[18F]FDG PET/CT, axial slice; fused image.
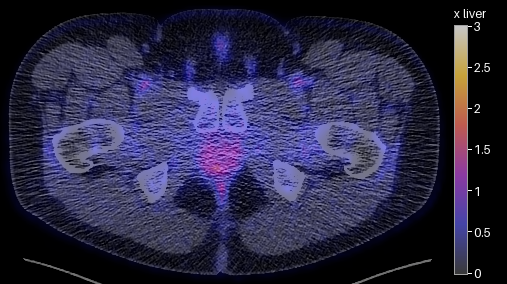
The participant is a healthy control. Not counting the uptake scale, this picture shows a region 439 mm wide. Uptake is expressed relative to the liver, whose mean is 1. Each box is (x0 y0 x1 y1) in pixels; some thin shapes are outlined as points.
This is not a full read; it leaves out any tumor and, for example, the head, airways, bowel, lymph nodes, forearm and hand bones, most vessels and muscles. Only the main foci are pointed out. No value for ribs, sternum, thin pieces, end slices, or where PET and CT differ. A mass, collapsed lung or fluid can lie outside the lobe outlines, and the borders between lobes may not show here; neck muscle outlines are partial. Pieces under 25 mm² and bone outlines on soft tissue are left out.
The slice passes through the pelvis.
Structures:
Left gluteus maximus: (241 178 386 253); mean uptake 0.2 times the liver's
Right gluteus maximus: (49 172 203 251); mean uptake 0.2 times the liver's
Left iliopsoas: (313 83 346 111); mean uptake 0.2 times the liver's
Right iliopsoas: (99 84 129 111); mean uptake 0.2 times the liver's
Left pubic bone: (221 84 254 132); mean uptake 0.6 times the liver's
Left ischium: (273 158 305 200); mean uptake 0.4 times the liver's
Right pubic bone: (187 87 219 132); mean uptake 0.6 times the liver's
Right ischium: (136 161 166 202); mean uptake 0.4 times the liver's
Left femur: (313 121 385 178); mean uptake 0.2 times the liver's
Right femur: (52 119 125 173); mean uptake 0.2 times the liver's